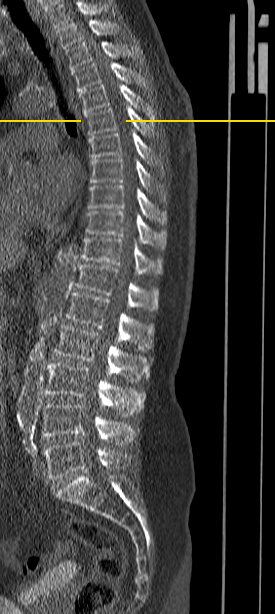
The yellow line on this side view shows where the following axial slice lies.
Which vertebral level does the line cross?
Level: T6.
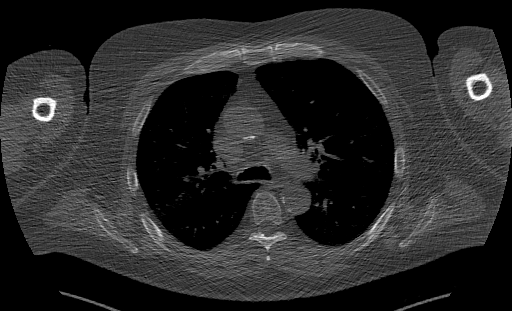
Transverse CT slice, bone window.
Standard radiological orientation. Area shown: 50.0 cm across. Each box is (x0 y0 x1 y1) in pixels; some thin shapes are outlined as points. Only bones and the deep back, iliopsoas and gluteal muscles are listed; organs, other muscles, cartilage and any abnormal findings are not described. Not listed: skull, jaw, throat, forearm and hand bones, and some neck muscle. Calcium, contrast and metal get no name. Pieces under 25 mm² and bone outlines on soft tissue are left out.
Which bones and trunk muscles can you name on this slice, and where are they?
| Structure | Location |
|---|---|
| T6 vertebra | (252 192 281 223) and (249 233 285 248) |
| left 4th rib | (358 70 385 103) |
| left 5th rib | (394 148 403 176) |
| left 6th rib | outline 391,205 391,213 382,228 368,243 357,248 369,237 368,231 |
| right 4th rib | (133 102 150 133) |
| right 5th rib | (127 169 137 190) |
| right 6th rib | (142 214 163 244) |
| sternum | (242 46 275 64) |
| left humerus | (465 73 492 101) |
| right humerus | (31 97 56 122) |
| left scapula | outline 432,200 435,202 435,213 431,221 405,246 400,246 400,243 415,229 |
| right scapula | outline 94,210 98,210 114,230 130,242 137,251 131,251 109,235 97,222 |
| left deep back muscles | (272 243 311 268) |
| right deep back muscles | (226 244 262 266) |